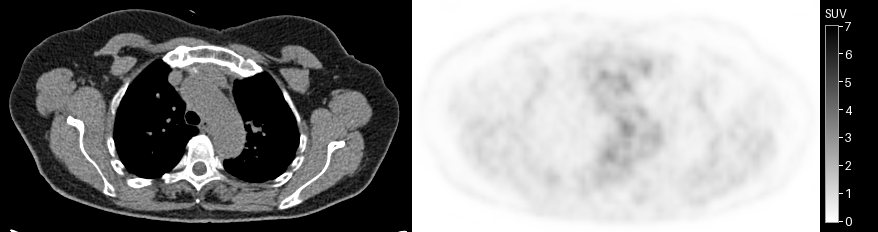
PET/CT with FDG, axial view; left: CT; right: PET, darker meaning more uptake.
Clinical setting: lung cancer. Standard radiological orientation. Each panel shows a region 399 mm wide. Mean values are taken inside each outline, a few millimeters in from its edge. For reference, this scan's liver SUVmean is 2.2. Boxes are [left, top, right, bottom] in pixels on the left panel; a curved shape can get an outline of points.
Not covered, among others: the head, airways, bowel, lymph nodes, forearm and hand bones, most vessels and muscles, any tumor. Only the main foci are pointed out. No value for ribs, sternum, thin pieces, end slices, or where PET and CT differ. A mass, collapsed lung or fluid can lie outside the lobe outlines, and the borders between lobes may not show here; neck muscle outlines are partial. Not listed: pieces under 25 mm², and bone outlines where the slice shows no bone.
Chest.
Left upper lobe [224, 74, 298, 182]: SUVmean 0.6, well below the liver. The right upper lobe is at [114, 60, 196, 178], SUVmean 0.6, well below the liver. Aorta, [194, 82, 244, 158], SUVmean 1.5, below the liver. Left deep back muscles [202, 182, 233, 201]: SUVmean 0.7. The right deep back muscles are at [164, 182, 193, 199], SUVmean 0.9. Left scapula at outline 334,141 343,141 344,144 331,153 325,170 299,192 296,203 281,207 281,203 286,198 323,169 327,161 328,146. Right scapula: outline 69,117 82,122 83,149 112,187 111,194 104,191 101,175 82,152 79,144 79,131 68,123. The sternum is at [187, 45, 241, 69]. Vertebrae (parts of two levels), [193, 135, 209, 141] and outline 191,140 209,142 213,168 229,181 210,179 200,188 184,178 167,182 171,175 187,167, SUVmean 1.8. Right ribs: [111, 83, 127, 113] and [108, 138, 113, 156] and [111, 160, 123, 174] and [164, 175, 170, 180] and [128, 179, 150, 187]. The left ribs are at [284, 92, 300, 121] and [299, 135, 304, 151] and [291, 157, 301, 170] and [273, 172, 290, 185].